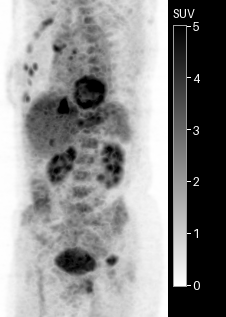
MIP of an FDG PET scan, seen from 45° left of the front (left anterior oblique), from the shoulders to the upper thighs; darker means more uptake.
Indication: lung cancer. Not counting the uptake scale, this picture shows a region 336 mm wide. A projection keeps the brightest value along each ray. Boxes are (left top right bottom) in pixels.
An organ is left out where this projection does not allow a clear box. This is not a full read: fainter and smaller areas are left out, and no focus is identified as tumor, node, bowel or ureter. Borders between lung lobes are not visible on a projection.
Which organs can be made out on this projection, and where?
Visible uptake, head to foot:
- Heart: (45 58 110 110); peak above SUV 5, the top of the scale
- Liver: (21 90 87 157); projected value about SUV 3.1
- Spleen: (100 102 133 142); projected value about SUV 2.5
- Left kidney: (91 136 126 187); peak above SUV 5, the top of the scale
- Right kidney: (42 136 81 182); peak above SUV 5, the top of the scale
- Urinary bladder: (55 249 98 275); peak above SUV 5, the top of the scale
A focus of increased uptake lies over the liver, at (57 97 76 114); peak above SUV 5, the top of the scale.